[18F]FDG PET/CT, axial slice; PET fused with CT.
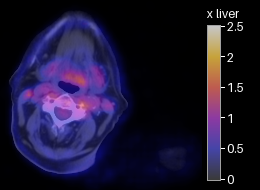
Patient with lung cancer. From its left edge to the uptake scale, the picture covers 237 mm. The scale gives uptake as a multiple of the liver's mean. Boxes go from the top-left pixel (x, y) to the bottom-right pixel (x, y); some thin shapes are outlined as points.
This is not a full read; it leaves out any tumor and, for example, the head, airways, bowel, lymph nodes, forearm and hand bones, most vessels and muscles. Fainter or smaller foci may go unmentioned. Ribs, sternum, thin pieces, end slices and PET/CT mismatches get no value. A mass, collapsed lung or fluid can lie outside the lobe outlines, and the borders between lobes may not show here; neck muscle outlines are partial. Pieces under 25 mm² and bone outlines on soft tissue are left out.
Middle of the neck.
On this slice:
- Cervical vertebra: (42, 94) to (84, 126); mean uptake 1.0 times the liver's